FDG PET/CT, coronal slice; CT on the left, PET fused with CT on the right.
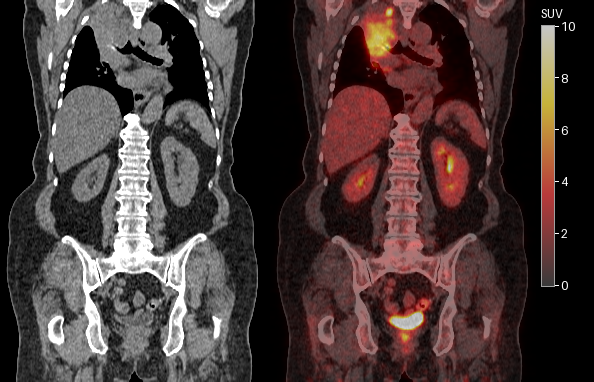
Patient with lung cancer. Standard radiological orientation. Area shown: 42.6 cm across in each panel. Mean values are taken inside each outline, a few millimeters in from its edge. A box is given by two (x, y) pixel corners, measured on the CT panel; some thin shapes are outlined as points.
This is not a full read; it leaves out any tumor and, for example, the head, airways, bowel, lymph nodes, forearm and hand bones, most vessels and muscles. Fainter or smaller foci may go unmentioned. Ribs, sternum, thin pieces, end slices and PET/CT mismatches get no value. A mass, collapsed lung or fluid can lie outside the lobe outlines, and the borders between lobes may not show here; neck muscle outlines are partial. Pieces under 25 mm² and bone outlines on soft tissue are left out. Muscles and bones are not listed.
The plane lies in the middle of the trunk.
[{"structure": "right adrenal gland", "location": "(113, 131)-(116, 136)"}, {"structure": "urinary bladder", "location": "(121, 318)-(132, 325)"}, {"structure": "left kidney", "location": "(160, 135)-(198, 205)", "uptake": "SUVmean 2.9, above the liver"}, {"structure": "right kidney", "location": "(71, 154)-(108, 201)", "uptake": "SUVmean 2.5, similar to the liver"}, {"structure": "liver", "location": "(54, 86)-(120, 173)", "uptake": "SUVmean 2.2"}, {"structure": "left lower lobe", "location": "(166, 73)-(208, 106)", "uptake": "SUVmean 0.6, well below the liver"}, {"structure": "right lower lobe", "location": "outline (75, 47) (82, 47) (87, 51) (94, 52) (99, 65) (104, 67) (102, 74) (107, 74) (107, 67) (110, 69) (113, 77) (112, 85) (116, 88) (118, 86) (122, 90) (129, 90) (132, 95) (132, 106) (126, 113) (123, 115) (116, 97) (101, 85) (80, 83) (64, 94) (65, 79) (71, 61) (71, 54)", "uptake": "SUVmean 0.6, well below the liver"}, {"structure": "left upper lobe", "location": "(150, 4)-(204, 76)", "uptake": "SUVmean 0.4, well below the liver"}, {"structure": "right upper lobe", "location": "(75, 26)-(96, 51)"}, {"structure": "spleen", "location": "(165, 101)-(215, 147)", "uptake": "SUVmean 2.0, similar to the liver"}, {"structure": "left atrium", "location": "(122, 71)-(148, 85)"}, {"structure": "aorta", "location": "(141, 94)-(162, 123) and (142, 22)-(160, 44)", "uptake": "SUVmean 1.8, below the liver"}, {"structure": "portal and splenic vein", "location": "(184, 127)-(187, 130)"}, {"structure": "pulmonary artery", "location": "(150, 45)-(171, 61) and (113, 60)-(126, 65)", "uptake": "SUVmean 1.8, below the liver"}]
On PET there is increased uptake at (119, 300)-(157, 342), in or next to the urinary bladder (peak above SUV 10, the top of the scale). On PET there is increased uptake at (167, 146)-(175, 154), (175, 154)-(185, 173) and (175, 184)-(186, 190), in or next to the left kidney (brightest of these: peak above SUV 10, the top of the scale). Increased uptake in or close to the right kidney lies at (86, 174)-(97, 188); peak SUV 6.6 in this picture.
An area of increased uptake lies in the chest, right of the midline, next to the right lower lobe and the right upper lobe, covering (94, 7)-(126, 72); peak SUV 9.4 in this picture.